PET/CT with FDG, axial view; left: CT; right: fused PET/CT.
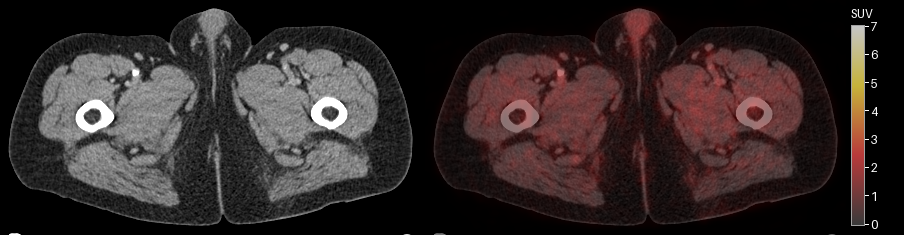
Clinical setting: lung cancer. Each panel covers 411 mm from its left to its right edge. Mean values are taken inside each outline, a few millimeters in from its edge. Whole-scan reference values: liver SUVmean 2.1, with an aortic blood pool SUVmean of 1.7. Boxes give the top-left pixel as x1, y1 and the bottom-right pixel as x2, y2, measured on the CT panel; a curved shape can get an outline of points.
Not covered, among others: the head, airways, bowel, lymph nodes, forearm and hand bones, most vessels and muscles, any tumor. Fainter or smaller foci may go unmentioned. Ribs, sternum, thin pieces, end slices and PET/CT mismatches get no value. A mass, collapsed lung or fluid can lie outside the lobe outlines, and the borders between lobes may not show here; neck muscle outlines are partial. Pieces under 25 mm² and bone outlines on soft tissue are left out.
Level of the upper thighs, below the pelvic bones.
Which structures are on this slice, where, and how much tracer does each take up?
Left gluteus maximus, x1=277 y1=142 x2=364 y2=193, SUVmean 0.6. Right gluteus maximus, x1=69 y1=145 x2=171 y2=201, SUVmean 0.7. Left femur, x1=311 y1=97 x2=347 y2=128, SUVmean 1.0. Right femur, x1=76 y1=99 x2=113 y2=131, SUVmean 0.9.